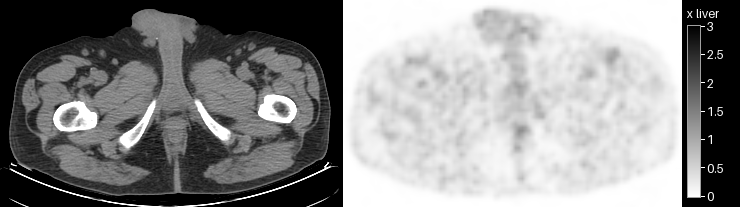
FDG PET/CT, axial view; CT on the left, PET in inverted gray scale on the right.
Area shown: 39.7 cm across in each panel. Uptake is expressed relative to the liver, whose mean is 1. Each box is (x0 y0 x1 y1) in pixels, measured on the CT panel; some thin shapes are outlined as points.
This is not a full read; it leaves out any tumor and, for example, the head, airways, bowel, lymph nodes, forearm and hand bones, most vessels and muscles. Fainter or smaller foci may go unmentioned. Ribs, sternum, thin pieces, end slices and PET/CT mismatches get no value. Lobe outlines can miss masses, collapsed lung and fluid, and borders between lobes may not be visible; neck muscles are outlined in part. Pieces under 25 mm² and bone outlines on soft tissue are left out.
Pelvic level.
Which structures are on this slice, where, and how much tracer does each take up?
[{"structure": "left gluteus maximus", "location": "(208 140 296 182)", "uptake": "mean uptake 0.3 times the liver's"}, {"structure": "right gluteus maximus", "location": "(50 146 144 183)", "uptake": "mean uptake 0.4 times the liver's"}, {"structure": "left inferior pubic (ischiopubic) ramus and ischium", "location": "outline 195,100 199,101 215,122 229,131 227,140 220,139 210,130 198,111"}, {"structure": "right inferior pubic (ischiopubic) ramus and ischium", "location": "outline 154,100 154,108 140,137 130,147 124,147 119,141 120,137 142,119", "uptake": "mean uptake 0.4 times the liver's"}, {"structure": "left femur", "location": "(259 94 296 122)", "uptake": "mean uptake 0.4 times the liver's"}, {"structure": "right femur", "location": "(53 101 96 131)", "uptake": "mean uptake 0.5 times the liver's"}]